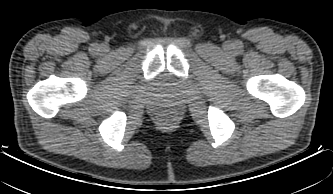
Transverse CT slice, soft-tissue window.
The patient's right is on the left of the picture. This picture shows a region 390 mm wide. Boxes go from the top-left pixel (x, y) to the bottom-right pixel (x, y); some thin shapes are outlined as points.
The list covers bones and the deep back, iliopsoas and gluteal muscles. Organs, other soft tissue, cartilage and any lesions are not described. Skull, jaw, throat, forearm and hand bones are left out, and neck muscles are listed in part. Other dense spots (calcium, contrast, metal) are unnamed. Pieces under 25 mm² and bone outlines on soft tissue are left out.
Pelvic level.
The left ischium is at (208, 106) to (233, 147). Left hip bone at (167, 44) to (188, 77). The right ischium is at (99, 111) to (125, 150). Right pubic bone: (142, 45) to (163, 79). The left femur is at (246, 74) to (304, 117). Right femur at (27, 75) to (88, 118). Left gluteus maximus at (188, 122) to (298, 165). The right gluteus maximus is at (34, 122) to (149, 168). Left iliopsoas: (244, 51) to (269, 70). Right iliopsoas at (65, 52) to (89, 72).